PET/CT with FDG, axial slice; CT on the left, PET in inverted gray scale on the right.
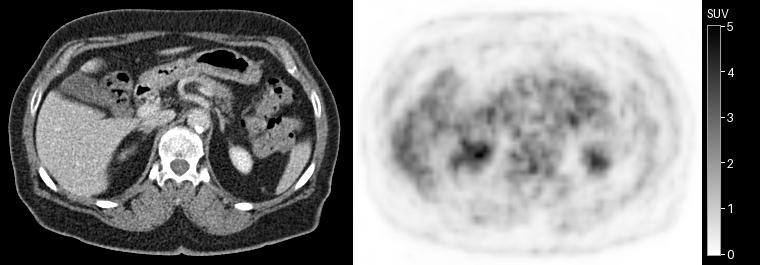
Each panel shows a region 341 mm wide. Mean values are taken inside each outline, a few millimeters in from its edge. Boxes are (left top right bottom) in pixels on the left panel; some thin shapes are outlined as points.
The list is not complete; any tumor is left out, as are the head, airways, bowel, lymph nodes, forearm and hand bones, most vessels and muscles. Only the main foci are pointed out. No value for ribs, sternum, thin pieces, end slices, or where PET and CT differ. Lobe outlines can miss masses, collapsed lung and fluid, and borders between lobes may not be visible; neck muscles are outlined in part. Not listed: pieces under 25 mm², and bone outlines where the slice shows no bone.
Abdomen.
| Structure | Location | Uptake |
|---|---|---|
| left adrenal gland | (217 109 228 132) | - |
| right adrenal gland | (137 127 151 134) | - |
| gallbladder | (61 72 108 105) | SUVmean 1.6 |
| left kidney | (229 147 251 172) | SUVmean 3.6 |
| liver | (35 90 139 197) and (81 59 102 72) and (157 47 188 55) | SUVmean 2.0 |
| pancreas | outline 186,73 206,76 229,89 233,95 231,112 220,108 211,89 194,78 186,80 183,77 | SUVmean 2.7 |
| spleen | (275 139 311 194) | - |
| stomach | (140 49 262 88) | SUVmean 0.9 |
| aorta | (187 109 209 129) | SUVmean 1.9 |
| inferior vena cava | (141 110 174 128) | SUVmean 2.2 |
| portal and splenic vein | (137 103 157 117) and (201 87 213 97) | - |
| left deep back muscles | (184 187 240 231) | SUVmean 0.9 |
| right deep back muscles | (112 186 173 228) | SUVmean 1.0 |
| vertebra | (157 129 202 186) | SUVmean 2.3 |
| right ribs | (30 89 40 112) and (150 166 158 178) and (40 168 56 191) and (97 201 117 207) | - |
| left ribs | (289 67 296 75) and (312 93 320 117) and (294 162 314 190) and (200 169 209 181) and (235 203 251 209) | - |
There is increased uptake at (121 147 133 158) (peak above SUV 5, the top of the scale).